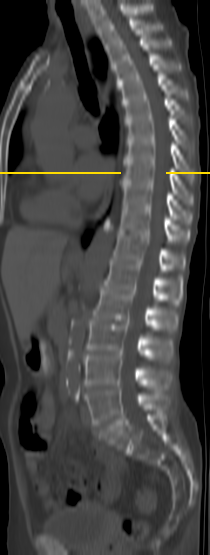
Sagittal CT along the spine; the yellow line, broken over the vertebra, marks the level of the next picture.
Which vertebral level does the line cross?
The line crosses the T9 vertebral body.
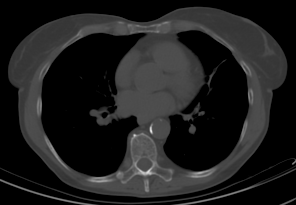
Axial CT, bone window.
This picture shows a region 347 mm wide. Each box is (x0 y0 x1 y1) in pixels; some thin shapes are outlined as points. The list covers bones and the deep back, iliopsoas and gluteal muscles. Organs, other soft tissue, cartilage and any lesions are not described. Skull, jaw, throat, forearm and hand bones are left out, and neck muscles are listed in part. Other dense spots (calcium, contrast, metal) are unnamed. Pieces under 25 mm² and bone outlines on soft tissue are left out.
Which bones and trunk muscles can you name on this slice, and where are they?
Labeled structures:
Part of T8: (144 179 148 191)
T9 vertebra: (121 133 171 183)
Sternum: (126 24 162 32)
Left deep back muscles: (150 178 186 191)
Right deep back muscles: (114 178 142 192)
Right ribs: (62 42 70 48) and (39 64 48 79) and (37 97 40 116) and (44 136 67 169) and (88 170 123 181)
Left ribs: (213 35 232 50) and (241 62 251 76) and (248 89 252 104) and (240 121 246 142) and (186 168 215 177)